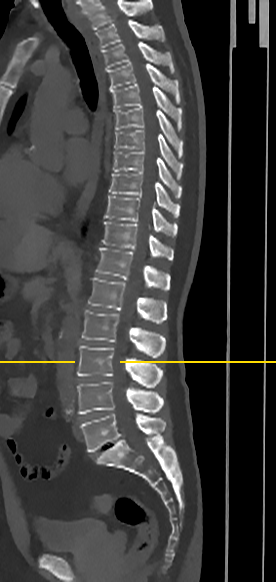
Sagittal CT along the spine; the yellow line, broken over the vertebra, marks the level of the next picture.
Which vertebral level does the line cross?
The slice is at L3.
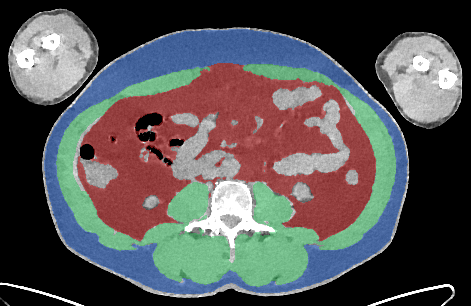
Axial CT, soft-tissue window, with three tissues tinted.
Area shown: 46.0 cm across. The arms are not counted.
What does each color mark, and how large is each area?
Blue: subcutaneous fat, 175 cm²
Red: visceral fat, 252 cm²
Green: skeletal muscle, 182 cm²